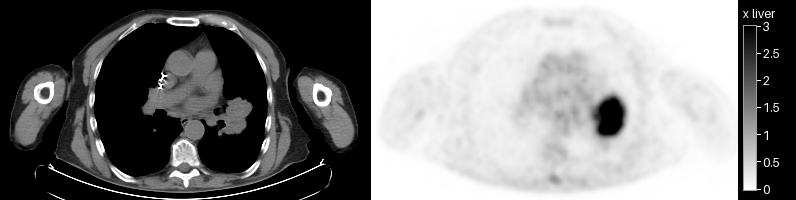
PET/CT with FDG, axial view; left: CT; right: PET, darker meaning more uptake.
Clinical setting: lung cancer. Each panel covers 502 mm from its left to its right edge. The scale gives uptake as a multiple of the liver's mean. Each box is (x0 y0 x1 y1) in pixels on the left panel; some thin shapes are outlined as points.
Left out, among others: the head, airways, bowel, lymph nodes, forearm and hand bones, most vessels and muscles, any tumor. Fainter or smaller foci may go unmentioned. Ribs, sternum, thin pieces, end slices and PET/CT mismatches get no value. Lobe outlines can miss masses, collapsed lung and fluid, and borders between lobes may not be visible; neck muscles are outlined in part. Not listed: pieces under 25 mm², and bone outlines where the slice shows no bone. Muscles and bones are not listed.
The slice passes through the chest.
Outlined structures:
Left lower lobe: (199 105 266 172); mean uptake 0.4 times the liver's
Right lower lobe: (100 114 181 175); mean uptake 0.3 times the liver's
Right middle lobe: (96 80 156 129); mean uptake 0.2 times the liver's
Left upper lobe: (204 26 266 108); mean uptake 0.2 times the liver's
Right upper lobe: (94 24 200 104); mean uptake 0.2 times the liver's
Left atrium: (189 100 197 107)
Aorta: (168 52 191 75) and (184 120 204 139); mean uptake 0.8 times the liver's
Pulmonary artery: (193 52 213 82) and (149 89 182 110); mean uptake 0.8 times the liver's
An area of increased uptake lies in the left lung field, in or next to the left lower lobe, covering (220 95 254 137); peak above 3 times the liver's mean, the top of the scale.